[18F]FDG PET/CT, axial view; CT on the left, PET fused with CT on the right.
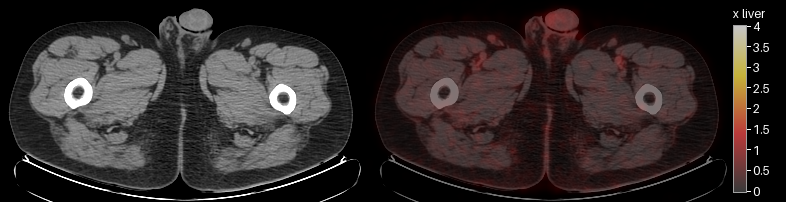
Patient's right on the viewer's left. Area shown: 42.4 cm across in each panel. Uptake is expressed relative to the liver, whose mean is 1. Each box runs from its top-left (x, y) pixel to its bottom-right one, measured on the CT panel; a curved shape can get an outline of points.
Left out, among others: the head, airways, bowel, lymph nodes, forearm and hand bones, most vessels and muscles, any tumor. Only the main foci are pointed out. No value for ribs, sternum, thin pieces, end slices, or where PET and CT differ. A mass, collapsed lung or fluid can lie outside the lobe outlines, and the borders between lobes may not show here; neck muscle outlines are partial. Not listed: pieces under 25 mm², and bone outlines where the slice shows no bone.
Upper thighs.
[{"structure": "left gluteus maximus", "location": "(220, 126) to (301, 170)", "uptake": "mean uptake 0.2 times the liver's"}, {"structure": "right gluteus maximus", "location": "(56, 124) to (140, 167)", "uptake": "mean uptake 0.2 times the liver's"}, {"structure": "left femur", "location": "(270, 84) to (295, 113)", "uptake": "mean uptake 0.1 times the liver's"}, {"structure": "right femur", "location": "(64, 77) to (92, 108)", "uptake": "mean uptake 0.2 times the liver's"}]